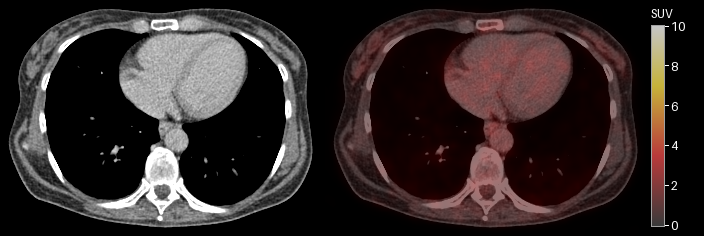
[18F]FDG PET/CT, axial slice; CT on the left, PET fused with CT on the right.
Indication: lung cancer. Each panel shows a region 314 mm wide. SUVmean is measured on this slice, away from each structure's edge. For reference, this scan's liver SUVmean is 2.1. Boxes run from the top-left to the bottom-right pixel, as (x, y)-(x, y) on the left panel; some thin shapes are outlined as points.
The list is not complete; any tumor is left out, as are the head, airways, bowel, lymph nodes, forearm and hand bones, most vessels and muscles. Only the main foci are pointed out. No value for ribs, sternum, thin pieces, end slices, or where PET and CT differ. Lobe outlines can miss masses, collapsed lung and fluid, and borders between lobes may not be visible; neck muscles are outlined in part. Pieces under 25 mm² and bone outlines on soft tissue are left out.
Chest.
| Structure | Location | Uptake |
|---|---|---|
| left lower lobe | (180, 98)-(284, 203) | SUVmean about 0.5, well below the liver |
| right lower lobe | (45, 86)-(159, 199) | SUVmean about 0.5, well below the liver |
| right middle lobe | (46, 29)-(145, 97) | SUVmean about 0.4, well below the liver |
| left upper lobe | (235, 35)-(284, 102) | SUVmean about 0.4, well below the liver |
| myocardium | outline (217, 35) (233, 38) (244, 47) (247, 60) (244, 79) (236, 96) (224, 108) (197, 116) (180, 102) (175, 83) (192, 52) | SUVmean about 1.2, below the liver |
| right atrium | (117, 66)-(171, 116) | SUVmean about 1.4, below the liver |
| left ventricle | (186, 43)-(237, 105) | SUVmean about 1.3, below the liver |
| right ventricle | (138, 32)-(216, 85) | SUVmean about 1.2, below the liver |
| aorta | (165, 129)-(188, 151) | SUVmean about 1.4, below the liver |
| inferior vena cava | (154, 112)-(164, 117) | - |
| left deep back muscles | (166, 204)-(201, 220) | SUVmean about 0.8 |
| right deep back muscles | (129, 203)-(156, 219) | SUVmean about 0.9 |
| sternum | (151, 20)-(178, 29) | - |
| vertebrae (parts of two levels) | (168, 181)-(177, 199) and (146, 189)-(154, 197) and (151, 198)-(173, 213) | - |
| right ribs | (58, 37)-(77, 52) and (41, 73)-(48, 89) and (40, 113)-(45, 132) and (49, 152)-(64, 182) and outline (143, 180) (147, 183) (147, 190) (132, 205) (122, 207) (103, 205) (133, 195) (140, 188) | - |
| left ribs | (243, 35)-(262, 48) and (279, 64)-(287, 80) and (285, 101)-(290, 119) and (269, 146)-(284, 177) and outline (180, 179) (184, 188) (195, 199) (208, 206) (222, 209) (221, 211) (205, 211) (192, 207) (177, 190) | - |